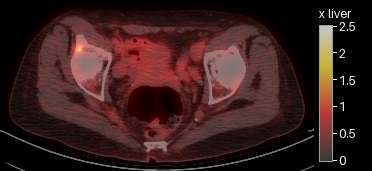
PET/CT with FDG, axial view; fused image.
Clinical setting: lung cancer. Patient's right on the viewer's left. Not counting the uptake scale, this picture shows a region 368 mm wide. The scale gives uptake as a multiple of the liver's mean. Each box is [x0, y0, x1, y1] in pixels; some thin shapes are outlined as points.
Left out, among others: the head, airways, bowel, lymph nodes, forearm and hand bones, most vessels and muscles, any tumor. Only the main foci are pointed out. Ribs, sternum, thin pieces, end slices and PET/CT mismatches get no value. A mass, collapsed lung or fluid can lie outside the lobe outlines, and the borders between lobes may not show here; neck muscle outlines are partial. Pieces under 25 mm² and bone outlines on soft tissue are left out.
The slice passes through the pelvis.
Outlined structures:
Left external iliac or femoral artery: [199, 41, 204, 48]
Right external iliac or femoral artery: [112, 38, 117, 44]
Left external iliac or femoral vein: [191, 45, 202, 61]
Right external iliac or femoral vein: [114, 43, 122, 53]
Left gluteus maximus: outline 275,90 277,108 270,118 230,128 188,145 179,144 186,133 211,118 249,106; mean uptake 0.2 times the liver's
Right gluteus maximus: outline 40,76 56,92 126,133 134,141 134,145 127,146 47,111 38,97; mean uptake 0.2 times the liver's
Left gluteus medius: [247, 49, 275, 100]; mean uptake 0.2 times the liver's
Right gluteus medius: [39, 37, 64, 90]; mean uptake 0.3 times the liver's
Left gluteus minimus: [239, 46, 259, 94]; mean uptake 0.3 times the liver's
Right gluteus minimus: [57, 36, 75, 84]
Left iliopsoas: [208, 27, 249, 49]; mean uptake 0.3 times the liver's
Right iliopsoas: [72, 20, 110, 49]; mean uptake 0.3 times the liver's
Left ilium and acetabulum: [204, 45, 245, 104]; mean uptake 0.3 times the liver's
Right ilium and acetabulum: [71, 35, 111, 100]; mean uptake 0.4 times the liver's
Coccyx or lowest sacrum: [144, 142, 167, 150]